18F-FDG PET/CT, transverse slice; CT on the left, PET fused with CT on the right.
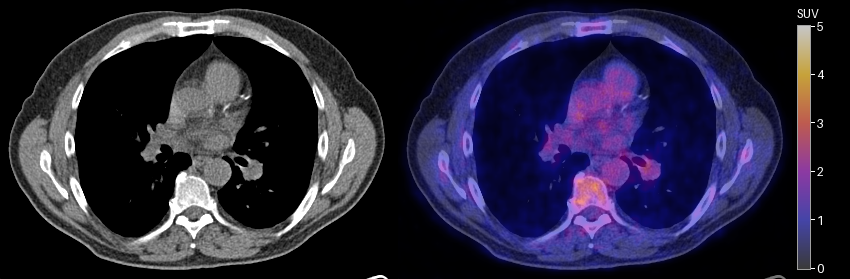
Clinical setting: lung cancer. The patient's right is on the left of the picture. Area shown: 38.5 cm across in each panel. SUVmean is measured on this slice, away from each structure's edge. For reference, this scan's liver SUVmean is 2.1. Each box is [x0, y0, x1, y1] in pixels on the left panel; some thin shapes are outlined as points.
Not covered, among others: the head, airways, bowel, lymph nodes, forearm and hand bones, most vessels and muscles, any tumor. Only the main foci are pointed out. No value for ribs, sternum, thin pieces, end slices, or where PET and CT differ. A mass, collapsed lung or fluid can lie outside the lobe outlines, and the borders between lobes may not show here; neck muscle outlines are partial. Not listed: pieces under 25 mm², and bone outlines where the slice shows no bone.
Chest.
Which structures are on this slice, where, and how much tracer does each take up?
Outlined structures:
- Lower lobe of the left lung: [218, 163, 311, 228]; mean SUV 0.7, well below the liver
- Lower lobe of the right lung: [80, 153, 191, 236]; mean SUV 0.6, well below the liver
- Middle lobe of the right lung: [76, 76, 169, 163]; mean SUV 0.5, well below the liver
- Upper lobe of the left lung: [215, 36, 316, 165]; mean SUV 0.5, well below the liver
- Upper lobe of the right lung: [92, 35, 211, 97] and [75, 135, 111, 171]; mean SUV 0.3, well below the liver
- Left atrium: [203, 127, 219, 143]
- Aorta: [175, 87, 208, 111] and [204, 158, 231, 186]; mean SUV 1.8, similar to the liver
- Right ventricular outflow tract where it becomes the main pulmonary artery: [204, 61, 240, 100]; mean SUV 1.6, below the liver
- Pulmonary artery: [253, 166, 260, 175]
- Left paraspinal muscles: [200, 226, 243, 251]; mean SUV 0.9
- Right paraspinal muscles: [153, 227, 188, 251]; mean SUV 1.1
- Left scapula: outline 349,140 354,143 354,155 344,165 334,184 323,193 325,186 339,171
- Right scapula: outline 42,151 47,152 49,155 51,174 66,191 67,197 61,194 50,176 41,168 39,161
- Sternum: [177, 21, 215, 36]
- Vertebra: [173, 173, 211, 211] and [177, 217, 212, 237]; mean SUV 2.5
- Right ribs: [103, 43, 126, 60] and [72, 84, 82, 108] and [66, 132, 74, 157] and [70, 178, 86, 212] and [143, 202, 177, 239]
- Left ribs: [263, 38, 288, 55] and [314, 86, 323, 109] and [318, 132, 326, 160] and outline 314,186 316,186 316,194 303,216 291,228 281,232 278,236 278,233 292,222 294,213 and [214, 204, 224, 222]